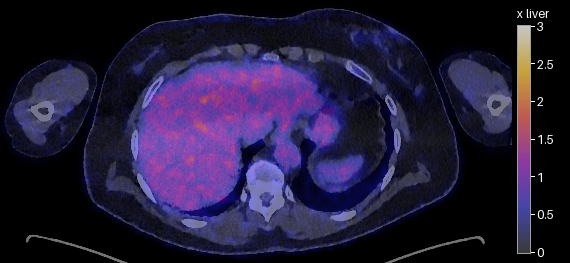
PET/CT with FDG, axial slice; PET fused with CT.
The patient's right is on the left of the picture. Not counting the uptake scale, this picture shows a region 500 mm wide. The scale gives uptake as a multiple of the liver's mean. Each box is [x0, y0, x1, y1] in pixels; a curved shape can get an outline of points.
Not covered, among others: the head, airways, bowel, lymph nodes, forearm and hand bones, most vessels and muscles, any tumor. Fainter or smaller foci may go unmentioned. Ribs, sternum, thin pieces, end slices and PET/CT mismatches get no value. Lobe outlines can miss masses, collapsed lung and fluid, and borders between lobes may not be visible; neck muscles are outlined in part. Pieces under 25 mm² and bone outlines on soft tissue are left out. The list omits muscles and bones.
Level of the lung bases and upper abdomen.
Liver [140, 63, 320, 209]: mean uptake on this slice 1.0 times the whole liver's mean. Left lower lobe, outline 382,101 389,109 393,132 393,148 384,177 360,203 347,209 321,210 305,204 292,187 301,172 302,141 312,144 304,161 304,171 318,191 332,195 349,192 381,166 387,152 387,119 382,112, mean uptake 0.3 times the liver's. Right lower lobe at outline 259,141 263,142 263,146 249,159 237,198 218,214 190,214 223,201 235,189 245,164 244,152. Spleen, [316, 155, 364, 186], mean uptake 0.8 times the liver's. Stomach, [305, 113, 340, 144], mean uptake 1.0 times the liver's. Aorta [275, 141, 300, 167]: mean uptake 0.9 times the liver's. The inferior vena cava is at [239, 127, 252, 138].